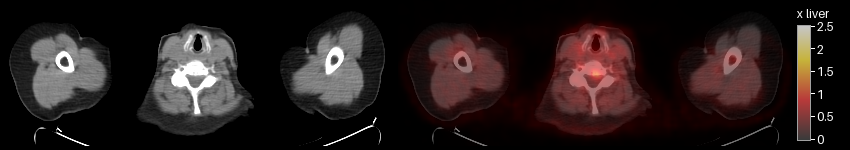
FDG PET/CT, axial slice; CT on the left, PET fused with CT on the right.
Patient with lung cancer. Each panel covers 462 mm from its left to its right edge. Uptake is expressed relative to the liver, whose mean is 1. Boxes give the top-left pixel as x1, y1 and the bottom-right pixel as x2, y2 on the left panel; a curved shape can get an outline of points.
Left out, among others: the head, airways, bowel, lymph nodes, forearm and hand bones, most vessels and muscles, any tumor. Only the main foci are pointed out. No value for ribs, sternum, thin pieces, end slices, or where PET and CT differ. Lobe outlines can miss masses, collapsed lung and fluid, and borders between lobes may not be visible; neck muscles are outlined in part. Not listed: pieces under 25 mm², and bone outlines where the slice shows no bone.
Lower neck.
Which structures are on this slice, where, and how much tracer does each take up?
The left deep back muscles (part) are at x1=200 y1=92 x2=219 y2=111, mean uptake 0.5 times the liver's. Right deep back muscles (part) x1=167 y1=89 x2=188 y2=109: mean uptake 0.4 times the liver's. Left humerus x1=326 y1=47 x2=343 y2=73: mean uptake 0.5 times the liver's. The right humerus is at x1=56 y1=51 x2=73 y2=72, mean uptake 0.3 times the liver's. Cervical vertebrae (parts of two levels): x1=174 y1=62 x2=214 y2=76 and outline 174,75 184,77 188,84 194,89 198,88 208,77 218,79 214,82 205,82 197,91 193,92 185,84 178,80 172,80 and x1=172 y1=81 x2=183 y2=85 and x1=204 y1=83 x2=213 y2=86 and x1=192 y1=92 x2=197 y2=96 and x1=194 y1=97 x2=199 y2=113.